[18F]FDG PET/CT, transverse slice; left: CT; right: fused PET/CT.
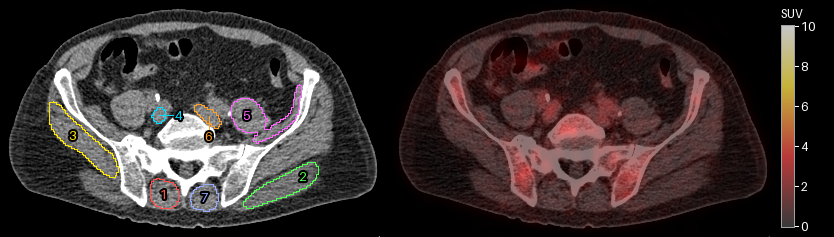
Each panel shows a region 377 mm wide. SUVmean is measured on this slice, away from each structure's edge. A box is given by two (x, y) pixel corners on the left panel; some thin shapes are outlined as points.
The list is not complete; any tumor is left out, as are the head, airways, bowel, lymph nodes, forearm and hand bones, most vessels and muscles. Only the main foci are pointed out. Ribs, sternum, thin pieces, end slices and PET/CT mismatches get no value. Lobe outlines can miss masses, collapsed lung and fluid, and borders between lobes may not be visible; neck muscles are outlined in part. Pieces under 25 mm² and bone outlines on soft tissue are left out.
Pelvis.
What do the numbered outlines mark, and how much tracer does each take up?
1: right deep back muscles, SUVmean 0.7
2: left gluteus maximus, SUVmean 0.7
3: right gluteus medius, SUVmean 0.7
4: right iliac vein
5: left iliopsoas, SUVmean 0.8
6: left iliac vein, SUVmean 1.7
7: left deep back muscles, SUVmean 0.6
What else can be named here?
Left iliac artery: (210, 98)-(230, 117)
Right iliac artery: (146, 92)-(158, 109)
Right gluteus maximus: (77, 167)-(121, 203); SUVmean 0.8
Left gluteus medius: outline (320, 92) (326, 92) (332, 102) (326, 148) (293, 161) (269, 177) (257, 178) (257, 169) (263, 159) (308, 123); SUVmean 0.7
Right psoas: (113, 90)-(145, 124); SUVmean 0.8
Right iliacus: outline (80, 101) (98, 109) (122, 130) (122, 134) (116, 137) (103, 131) (83, 112); SUVmean 0.8
Left ilium: outline (305, 69) (313, 70) (319, 76) (313, 85) (306, 115) (293, 131) (280, 138) (259, 158) (247, 191) (223, 206) (223, 182) (242, 157) (245, 146) (267, 146) (296, 120); SUVmean 2.1
Right ilium: outline (60, 69) (70, 72) (76, 104) (91, 124) (117, 142) (129, 135) (129, 146) (144, 176) (144, 205) (139, 205) (122, 191) (119, 161) (113, 147) (66, 108) (54, 81); SUVmean 2.1
Sacrum: outline (131, 135) (139, 136) (157, 150) (165, 147) (198, 149) (209, 144) (211, 147) (242, 146) (242, 152) (239, 158) (225, 162) (221, 174) (196, 181) (183, 195) (180, 182) (168, 177) (162, 169) (154, 174) (143, 168) (139, 156) (131, 148); SUVmean 1.4
Vertebra: (159, 113)-(213, 141); SUVmean 2.5